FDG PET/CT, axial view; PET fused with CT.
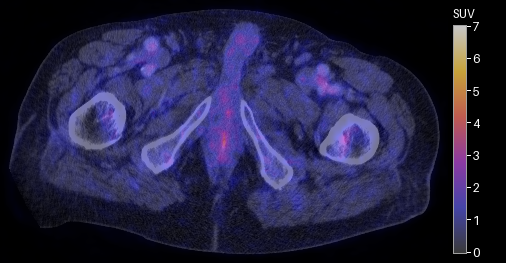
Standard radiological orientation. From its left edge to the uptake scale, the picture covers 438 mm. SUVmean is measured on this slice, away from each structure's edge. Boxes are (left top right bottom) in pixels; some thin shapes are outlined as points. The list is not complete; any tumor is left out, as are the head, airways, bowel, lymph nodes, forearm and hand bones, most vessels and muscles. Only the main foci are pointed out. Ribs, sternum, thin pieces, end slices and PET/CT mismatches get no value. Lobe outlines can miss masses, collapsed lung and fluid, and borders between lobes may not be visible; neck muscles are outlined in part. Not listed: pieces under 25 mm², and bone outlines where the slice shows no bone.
Pelvis.
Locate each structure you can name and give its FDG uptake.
Left gluteus maximus, (251 176 393 226), SUVmean 0.7. Right gluteus maximus, (50 155 181 208), SUVmean 0.7. Left iliopsoas, (327 102 346 120), SUVmean 0.9. Right iliopsoas, (110 76 132 98), SUVmean 0.9. Left inferior pubic (ischiopubic) ramus and ischium outline 241,99 250,108 253,121 267,143 292,169 292,177 280,189 273,188 262,177 259,155 242,121: SUVmean 1.2. Right inferior pubic (ischiopubic) ramus and ischium, outline 208,96 210,104 206,115 178,147 172,163 159,172 151,171 142,160 142,148 175,132, SUVmean 1.2. Left femur, (320 114 379 165), SUVmean 1.2. Right femur, (66 92 125 149), SUVmean 0.9.